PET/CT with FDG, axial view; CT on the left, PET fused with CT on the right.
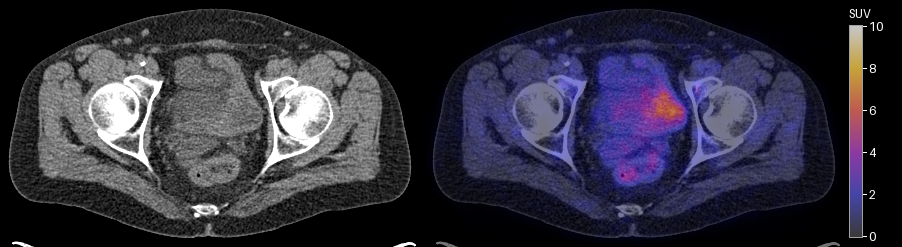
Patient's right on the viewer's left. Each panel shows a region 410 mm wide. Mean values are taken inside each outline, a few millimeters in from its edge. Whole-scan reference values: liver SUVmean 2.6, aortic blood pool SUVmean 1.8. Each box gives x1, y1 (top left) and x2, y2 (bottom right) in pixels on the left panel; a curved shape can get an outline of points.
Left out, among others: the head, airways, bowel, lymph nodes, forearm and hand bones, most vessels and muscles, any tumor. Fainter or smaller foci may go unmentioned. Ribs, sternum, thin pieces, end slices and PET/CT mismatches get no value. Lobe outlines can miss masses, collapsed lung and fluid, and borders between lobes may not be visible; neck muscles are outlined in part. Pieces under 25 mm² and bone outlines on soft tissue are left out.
Pelvis.
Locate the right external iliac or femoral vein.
At x1=143 y1=58 x2=158 y2=74.
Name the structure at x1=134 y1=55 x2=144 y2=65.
Right external iliac or femoral artery.
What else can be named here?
Left gluteus medius: x1=334 y1=104 x2=376 y2=162; SUVmean 0.9
Urinary bladder: x1=170 y1=55 x2=262 y2=133; peak SUV 6.9 in this picture
Right femur: x1=87 y1=82 x2=138 y2=133; SUVmean 0.6
Coccyx or lowest sacrum: x1=193 y1=204 x2=218 y2=216
Right gluteus maximus: outline 46,146 135,173 172,200 179,207 179,216 165,216 112,186 51,176 42,166; SUVmean 0.7
Left gluteus maximus: outline 370,152 375,156 376,168 367,179 325,183 296,192 259,211 249,214 236,211 237,203 260,187 305,170 356,160; SUVmean 0.7
Left femur: x1=279 y1=85 x2=333 y2=139; SUVmean 0.6
Left external iliac or femoral vein: x1=267 y1=60 x2=281 y2=74
Left external iliac or femoral artery: x1=282 y1=58 x2=292 y2=66
Left iliopsoas: x1=293 y1=56 x2=335 y2=82; SUVmean 0.8
Right gluteus minimus: x1=66 y1=106 x2=99 y2=143; SUVmean 1.1
Right iliopsoas: x1=88 y1=50 x2=129 y2=75; SUVmean 0.8
Left hip bone around the acetabulum: x1=260 y1=76 x2=318 y2=169; SUVmean 1.3
Right hip bone around the acetabulum: x1=99 y1=75 x2=161 y2=165; SUVmean 1.1
Right gluteus medius: x1=39 y1=87 x2=73 y2=149; SUVmean 1.0
Left gluteus minimus: outline 348,95 355,98 352,122 335,148 322,151 322,144 339,122; SUVmean 1.2
On PET there is increased uptake at x1=218 y1=89 x2=259 y2=123, in or next to the urinary bladder (peak SUV 6.9 in this picture).